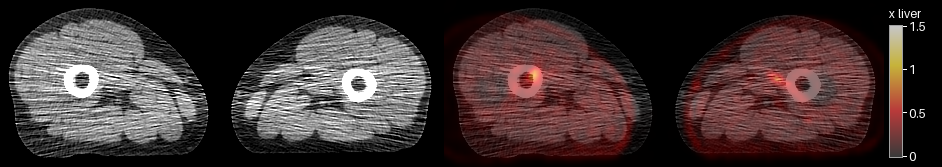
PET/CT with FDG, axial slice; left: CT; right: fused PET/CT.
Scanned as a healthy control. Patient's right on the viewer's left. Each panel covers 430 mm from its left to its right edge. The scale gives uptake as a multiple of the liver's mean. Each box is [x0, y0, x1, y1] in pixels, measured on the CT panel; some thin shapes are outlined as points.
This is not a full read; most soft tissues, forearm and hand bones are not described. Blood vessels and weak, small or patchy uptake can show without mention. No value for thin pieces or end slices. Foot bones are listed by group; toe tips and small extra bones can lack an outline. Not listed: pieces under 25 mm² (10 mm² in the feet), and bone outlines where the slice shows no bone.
The slice passes through the thighs.
[{"structure": "left femur", "location": "[341, 68, 376, 102]", "uptake": "mean uptake 0.2 times the liver's"}, {"structure": "right femur", "location": "[63, 64, 98, 98]", "uptake": "mean uptake 0.3 times the liver's"}]